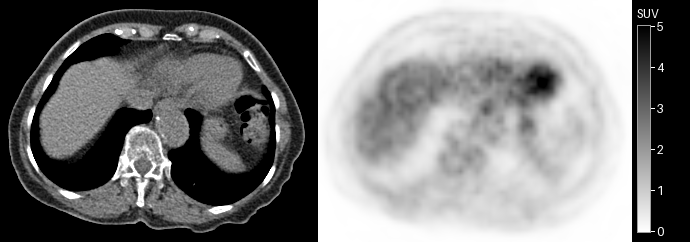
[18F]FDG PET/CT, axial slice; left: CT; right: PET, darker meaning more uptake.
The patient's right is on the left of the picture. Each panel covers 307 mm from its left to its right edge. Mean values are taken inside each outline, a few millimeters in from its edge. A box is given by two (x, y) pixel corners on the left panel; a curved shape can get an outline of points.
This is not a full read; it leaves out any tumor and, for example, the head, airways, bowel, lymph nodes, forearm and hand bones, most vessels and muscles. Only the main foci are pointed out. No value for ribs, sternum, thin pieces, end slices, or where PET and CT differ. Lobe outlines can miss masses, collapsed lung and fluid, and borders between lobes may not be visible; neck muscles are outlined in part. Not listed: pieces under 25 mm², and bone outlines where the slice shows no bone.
Lower chest and upper abdomen.
Structures:
Liver: (40, 58)-(133, 154); mean SUV 2.5
Lower lobe of the left lung: outline (268, 95) (274, 108) (274, 150) (264, 179) (253, 190) (228, 204) (206, 204) (189, 196) (174, 181) (169, 157) (169, 152) (182, 148) (191, 136) (191, 125) (184, 112) (191, 109) (202, 118) (199, 142) (203, 154) (221, 171) (243, 174) (259, 166) (268, 151) (271, 125) (269, 112) (263, 110) (269, 110); mean SUV 0.7
Lower lobe of the right lung: outline (61, 66) (65, 70) (37, 114) (37, 140) (47, 157) (58, 162) (77, 162) (97, 142) (120, 109) (151, 114) (150, 119) (128, 129) (113, 174) (103, 184) (86, 190) (69, 190) (52, 181) (32, 153) (32, 121) (44, 92); mean SUV 0.7
Middle lobe of the right lung: (63, 34)-(127, 67)
Upper lobe of the left lung: (263, 89)-(268, 96)
Spleen: (206, 140)-(239, 168)
Stomach with its contents: (208, 120)-(225, 137)
Heart muscle: (198, 58)-(242, 107); peak above the display maximum of SUV 5
Left ventricle: (220, 66)-(234, 84)
Right ventricle: (164, 52)-(222, 87); mean SUV 2.1
Aorta: (155, 109)-(188, 148); mean SUV 1.8
IVC: (124, 89)-(153, 110); mean SUV 1.6
Left paraspinal muscles: (146, 188)-(199, 219); mean SUV 0.8
Right paraspinal muscles: (84, 185)-(134, 213); mean SUV 1.0
Vertebrae (parts of two levels): (123, 128)-(165, 179) and (137, 178)-(148, 205) and (121, 178)-(125, 185); mean SUV 1.7
Right ribs: (64, 43)-(77, 57) and (43, 75)-(51, 91) and (27, 108)-(34, 125) and (27, 148)-(39, 173) and (113, 159)-(123, 178) and (61, 191)-(80, 197)
Left ribs: (244, 52)-(259, 70) and (272, 94)-(277, 108) and (275, 126)-(279, 142) and (164, 162)-(170, 176) and (263, 166)-(274, 185) and (209, 206)-(230, 213)